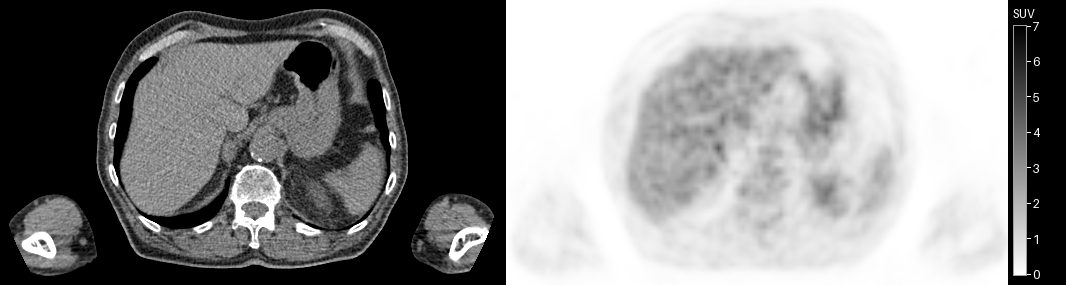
[18F]FDG PET/CT, transverse slice; left: CT; right: PET, darker meaning more uptake.
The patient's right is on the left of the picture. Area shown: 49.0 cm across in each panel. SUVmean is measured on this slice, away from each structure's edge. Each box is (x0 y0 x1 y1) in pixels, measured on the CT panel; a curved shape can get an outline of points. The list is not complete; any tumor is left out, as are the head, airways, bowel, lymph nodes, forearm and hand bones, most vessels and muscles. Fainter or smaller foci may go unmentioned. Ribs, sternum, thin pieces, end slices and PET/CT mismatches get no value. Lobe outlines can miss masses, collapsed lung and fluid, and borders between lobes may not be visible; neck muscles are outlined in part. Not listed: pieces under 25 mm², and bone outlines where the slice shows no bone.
Level of the lung bases and upper abdomen.
Outlined structures:
Left kidney: (311 189 321 198)
Liver: (118 40 299 215); SUVmean 2.4
Left lower lobe: (369 80 388 147)
Right lower lobe: outline 145,62 150,65 134,83 130,115 115,167 114,143 121,97 129,77 and outline 223,193 224,199 216,212 199,224 171,227 152,219 171,219 197,213
Right middle lobe: (146 59 153 64)
Spleen: (326 146 384 213); SUVmean 1.6
Stomach: (269 39 341 158); SUVmean 2.0; within 1 cm of its outline or inside it: peak SUV 4.1 in this picture
Aorta: (249 134 277 159); SUVmean 1.9
Inferior vena cava: (225 120 233 128)
Left deep back muscles: (262 225 322 256); SUVmean 0.8
Right deep back muscles: (178 225 245 255); SUVmean 0.7
Left humerus: (449 227 487 261); SUVmean 0.3
Right humerus: (22 231 55 258); SUVmean 0.3
Vertebrae (parts of two levels): (232 165 279 230) and (240 217 267 247); SUVmean 1.9
Right ribs: (115 82 124 101) and (109 122 116 138) and (109 165 117 184) and (138 216 159 230) and (194 222 211 232)
Left ribs: (383 88 390 108) and (389 131 394 147) and (386 173 394 193) and (349 220 367 232) and (296 223 321 235)